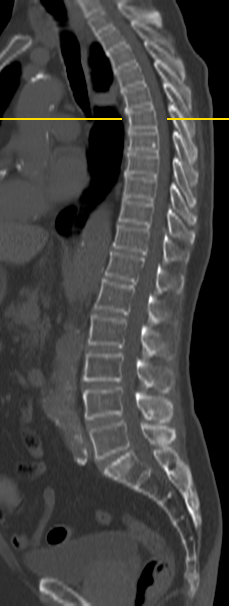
Sagittal CT along the spine; the yellow line, broken over the vertebra, marks the level of the next picture.
The line crosses the T6 vertebral body.
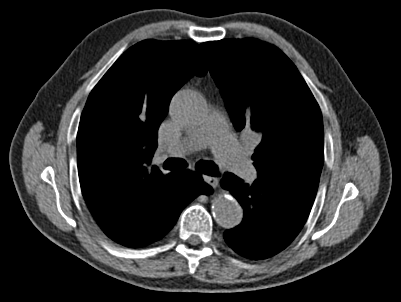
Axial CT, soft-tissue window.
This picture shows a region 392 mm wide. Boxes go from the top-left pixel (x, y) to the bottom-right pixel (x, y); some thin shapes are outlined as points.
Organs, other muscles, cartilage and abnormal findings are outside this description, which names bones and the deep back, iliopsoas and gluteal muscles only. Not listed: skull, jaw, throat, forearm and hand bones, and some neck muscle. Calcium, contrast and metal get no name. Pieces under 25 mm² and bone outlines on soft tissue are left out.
Anatomy:
- Part of T5: (189, 262) to (197, 272)
- T6 vertebra: (180, 205) to (211, 241) and (176, 245) to (211, 262)
- Left 4th rib: (303, 74) to (326, 110)
- Left 5th rib: (324, 134) to (332, 167)
- Left 6th rib: outline (323, 190) (323, 201) (319, 215) (308, 235) (298, 246) (306, 233) (307, 220) (313, 203) (318, 193)
- Right 4th rib: (87, 50) to (122, 90)
- Right 5th rib: (67, 110) to (78, 142)
- Right 6th rib: (70, 159) to (80, 209)
- Right 7th rib: outline (172, 242) (167, 248) (149, 256) (116, 255) (106, 247) (116, 251) (143, 251) (162, 247)
- Sternum: (189, 26) to (225, 41)
- Left scapula: outline (348, 183) (354, 185) (357, 194) (344, 201) (334, 223) (321, 235) (313, 238) (315, 232) (324, 229) (331, 223)
- Right scapula: outline (46, 167) (53, 170) (60, 208) (66, 216) (73, 220) (74, 225) (70, 224) (60, 213) (54, 188) (41, 176)
- Left deep back muscles: (198, 259) to (234, 279)
- Right deep back muscles: (147, 254) to (186, 273)